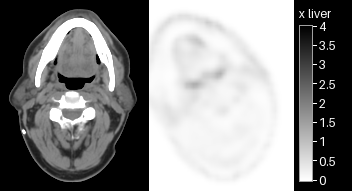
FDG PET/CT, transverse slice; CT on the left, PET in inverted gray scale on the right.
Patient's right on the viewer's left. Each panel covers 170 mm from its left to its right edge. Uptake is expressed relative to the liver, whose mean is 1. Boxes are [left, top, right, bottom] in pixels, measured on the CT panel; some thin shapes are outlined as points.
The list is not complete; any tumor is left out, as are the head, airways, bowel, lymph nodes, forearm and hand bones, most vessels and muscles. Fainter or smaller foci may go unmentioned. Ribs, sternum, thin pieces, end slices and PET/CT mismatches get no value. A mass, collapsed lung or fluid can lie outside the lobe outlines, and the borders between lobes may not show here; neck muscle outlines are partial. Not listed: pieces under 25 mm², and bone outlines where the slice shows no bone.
Level of the upper cervical spine.
Outlined structures:
- Cervical vertebrae (parts of two levels): [67, 92, 76, 96] and outline 62,96 70,104 76,103 81,97 85,101 84,106 63,107 60,110 59,117 52,120 50,118 51,109 58,108 60,105 54,100 58,101 and [64, 108, 94, 124] and [55, 118, 68, 126] and [78, 118, 89, 123]